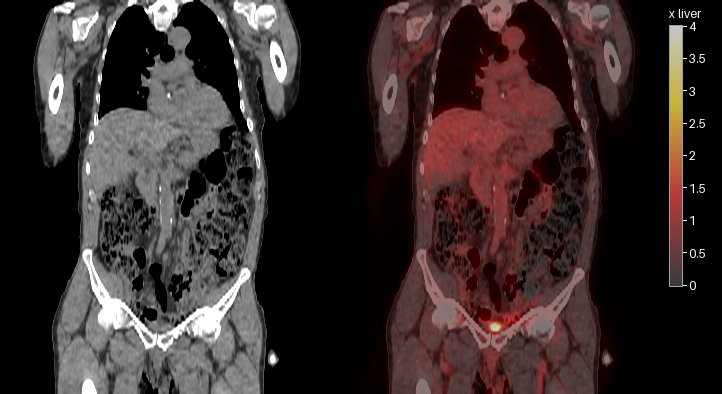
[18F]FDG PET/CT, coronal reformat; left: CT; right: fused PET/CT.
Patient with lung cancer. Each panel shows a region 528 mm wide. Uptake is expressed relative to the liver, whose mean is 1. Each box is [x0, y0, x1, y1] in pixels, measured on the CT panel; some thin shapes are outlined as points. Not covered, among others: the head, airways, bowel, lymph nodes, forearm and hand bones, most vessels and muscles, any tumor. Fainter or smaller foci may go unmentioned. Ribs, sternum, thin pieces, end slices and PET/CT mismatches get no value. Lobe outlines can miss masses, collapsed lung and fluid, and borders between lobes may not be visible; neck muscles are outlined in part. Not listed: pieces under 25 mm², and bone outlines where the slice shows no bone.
The plane lies in the middle of the trunk.
Anatomy and uptake:
Urinary bladder: [148, 322, 172, 330]; peak above 4 times the liver's mean, the top of the scale
Liver: [90, 109, 192, 199]; mean uptake on this slice 0.9 times the whole liver's mean
Right middle lobe: [98, 81, 148, 115]; mean uptake 0.3 times the liver's
Left upper lobe: outline 194,0 198,0 206,9 210,9 210,12 213,13 228,38 232,65 237,75 239,108 245,127 240,127 238,122 235,121 232,109 229,108 221,91 217,87 213,87 213,84 208,83 207,80 201,80 200,77 197,77 194,59 191,55 186,55 186,47 191,43 191,31 184,24 174,24 174,22 186,3 193,3; mean uptake 0.2 times the liver's
Right upper lobe: [102, 6, 163, 83]; mean uptake 0.2 times the liver's
Pancreas: [179, 153, 200, 168] and [145, 169, 157, 190]; mean uptake 0.6 times the liver's
Stomach: [189, 131, 218, 155]; mean uptake 0.7 times the liver's
Myocardium: outline 199,88 214,88 226,103 229,118 222,127 197,127 196,124 191,124 186,116 183,115 183,106 202,125 216,125 223,118 223,109 215,94 211,93 210,90 199,90
Right atrium: [147, 91, 179, 121]; mean uptake 0.8 times the liver's
Left ventricle: [183, 91, 222, 124]; mean uptake 0.7 times the liver's
Right ventricle: [174, 113, 189, 124]
Aorta: [159, 169, 173, 234] and [169, 28, 190, 46]; mean uptake 0.8 times the liver's
Right common iliac artery: [156, 235, 165, 252]
Right iliac artery: [125, 285, 127, 290]
Left external iliac vein: [197, 300, 201, 305]
Right external iliac vein: [125, 291, 131, 302]
Portal and splenic vein: [137, 144, 149, 155]
Pulmonary artery: [158, 56, 187, 77]; mean uptake 0.8 times the liver's
Right deep back muscles: [149, 0, 153, 2]
Left gluteus medius: [243, 288, 255, 321]; mean uptake 0.3 times the liver's
Right gluteus medius: [62, 275, 80, 318]; mean uptake 0.3 times the liver's
Left gluteus minimus: [232, 288, 245, 327]; mean uptake 0.3 times the liver's
Right gluteus minimus: [81, 266, 90, 315]; mean uptake 0.3 times the liver's
Left iliopsoas: outline 236,275 237,280 234,287 224,293 214,305 202,305 202,297 205,294 208,294 212,288 222,288 223,285 227,284 227,281 235,278 and [214, 331, 231, 362]; mean uptake 0.3 times the liver's
Right iliopsoas: [95, 263, 124, 299] and [89, 331, 105, 349]; mean uptake 0.3 times the liver's
Left ilium, acetabulum and pubic bone: outline 242,269 248,269 250,274 246,280 242,281 234,299 221,318 207,318 199,328 198,334 188,334 187,330 182,330 181,334 174,337 165,349 161,349 158,346 158,335 165,335 166,331 171,331 177,325 182,325 189,316 192,316 197,310 201,310 202,306 209,306 211,310 212,306 215,306 225,294 228,294 235,287; mean uptake 0.5 times the liver's
Right ilium, acetabulum and pubic bone: outline 84,250 91,250 91,262 94,271 110,299 121,300 132,315 148,331 151,331 155,338 154,346 148,346 145,349 144,341 139,337 139,331 132,324 130,327 117,327 114,324 113,316 108,309 104,309 95,291 92,290 90,275 83,259; mean uptake 0.5 times the liver's
Left femur: [199, 319, 220, 340]; mean uptake 0.2 times the liver's
Right femur: [98, 310, 116, 327] and [82, 378, 96, 393]; mean uptake 0.3 times the liver's
Left humerus: [270, 41, 286, 80] and [254, 3, 275, 27]; mean uptake 0.2 times the liver's
Right humerus: [48, 75, 62, 112]; mean uptake 0.2 times the liver's
Left scapula: [234, 0, 257, 27]; mean uptake 0.4 times the liver's
Right scapula: [71, 13, 97, 40] and [55, 3, 73, 12]; mean uptake 0.5 times the liver's
Vertebrae (parts of two levels): [153, 0, 182, 5] and [150, 6, 172, 30]; mean uptake 0.7 times the liver's
Right ribs: [128, 0, 135, 5] and [146, 9, 151, 15] and [108, 22, 114, 33] and [102, 50, 105, 58] and [98, 75, 101, 83] and [97, 94, 99, 102] and [95, 116, 97, 124] and [89, 131, 93, 143] and [87, 163, 88, 174]
Left ribs: [185, 0, 192, 2] and [218, 16, 224, 27] and [229, 41, 233, 46] and [234, 59, 237, 68] and [238, 81, 241, 90] and [240, 100, 243, 112] and [247, 119, 252, 130] and [255, 150, 259, 168]